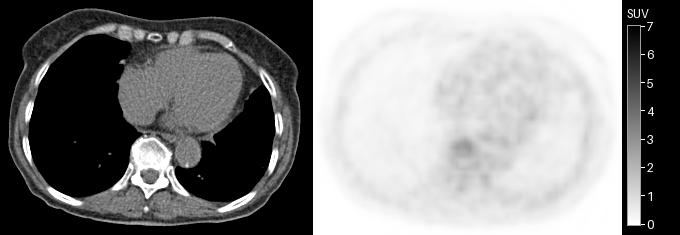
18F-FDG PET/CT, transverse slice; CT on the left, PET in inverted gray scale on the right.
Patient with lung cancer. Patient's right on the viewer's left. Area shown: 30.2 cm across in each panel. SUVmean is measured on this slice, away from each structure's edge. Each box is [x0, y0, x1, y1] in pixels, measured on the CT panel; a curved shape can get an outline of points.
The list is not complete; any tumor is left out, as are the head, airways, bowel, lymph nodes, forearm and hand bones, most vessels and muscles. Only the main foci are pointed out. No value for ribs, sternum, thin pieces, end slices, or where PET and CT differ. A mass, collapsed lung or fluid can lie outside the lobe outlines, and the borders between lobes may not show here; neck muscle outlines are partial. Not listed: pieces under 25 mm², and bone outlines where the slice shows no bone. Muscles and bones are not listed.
Chest.
| Structure | Location | Uptake |
|---|---|---|
| lower lobe of the left lung | [176, 115, 273, 201] | mean SUV 0.6 |
| lower lobe of the right lung | [30, 85, 138, 196] | mean SUV 0.4 |
| middle lobe of the right lung | [39, 35, 129, 93] | mean SUV 0.2 |
| upper lobe of the left lung | [237, 86, 273, 119] | - |
| heart muscle | outline 213,54 227,54 236,60 243,75 243,85 232,111 220,127 196,131 187,123 203,125 210,122 227,104 236,84 234,66 226,59 210,62 196,75 175,108 171,94 194,65 | mean SUV 1.2 |
| left atrium | [173, 111, 186, 122] | - |
| right atrium | [117, 68, 167, 124] | mean SUV 1.0 |
| left ventricle | [176, 60, 235, 124] | mean SUV 1.1 |
| right ventricle | [142, 46, 212, 96] | mean SUV 0.9 |
| aorta | [174, 137, 201, 167] | mean SUV 1.3 |
| IVC | [142, 117, 153, 125] | - |